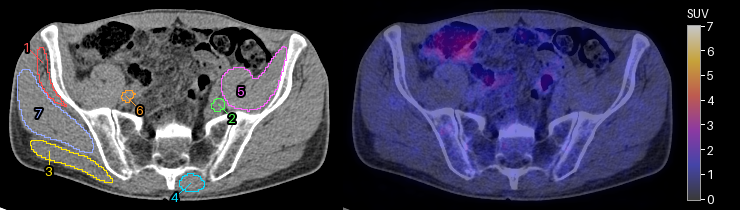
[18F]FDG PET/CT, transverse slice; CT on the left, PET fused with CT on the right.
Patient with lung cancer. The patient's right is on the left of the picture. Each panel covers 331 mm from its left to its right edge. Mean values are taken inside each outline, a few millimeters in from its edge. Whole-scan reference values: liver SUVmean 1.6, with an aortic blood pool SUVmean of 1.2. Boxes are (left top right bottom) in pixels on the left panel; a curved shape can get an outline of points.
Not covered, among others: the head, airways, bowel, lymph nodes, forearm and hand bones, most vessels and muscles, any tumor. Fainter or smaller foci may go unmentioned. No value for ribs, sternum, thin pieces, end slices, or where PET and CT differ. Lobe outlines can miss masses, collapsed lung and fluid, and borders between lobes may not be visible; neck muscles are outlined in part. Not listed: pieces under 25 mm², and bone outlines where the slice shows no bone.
The slice passes through the pelvis.
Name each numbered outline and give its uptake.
1: right gluteus minimus, SUVmean 0.7
2: left iliac vein
3: right gluteus maximus, SUVmean 0.6
4: left deep back muscles, SUVmean 0.8
5: left iliopsoas, SUVmean 0.8
6: right iliac vein
7: right gluteus medius, SUVmean 0.8
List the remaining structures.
Left iliac artery: (213 86 220 92)
Right iliac artery: (130 83 140 92)
Right deep back muscles: (133 170 164 189); SUVmean 0.7
Left gluteus maximus: outline 293,147 300,147 301,152 289,165 237,185 221,185 244,164 264,160; SUVmean 0.7
Left gluteus medius: outline 310,66 317,66 323,76 320,109 314,126 292,142 244,159 245,147 254,133 298,97; SUVmean 0.8
Left gluteus minimus: outline 301,58 303,58 304,72 297,95 289,105 279,109 288,97 296,66
Right iliopsoas: (62 53 124 106); SUVmean 0.8
Left ilium: outline 293,33 300,35 306,45 292,67 289,92 280,105 255,124 232,171 220,179 211,179 210,170 218,160 234,122 233,113 258,112 275,95; SUVmean 1.1
Right ilium: outline 48,26 56,27 67,92 87,109 107,107 110,110 126,164 126,179 105,166 85,119 54,88 50,52 41,34; SUVmean 1.2
Sacrum: (113 112 232 188); SUVmean 1.1